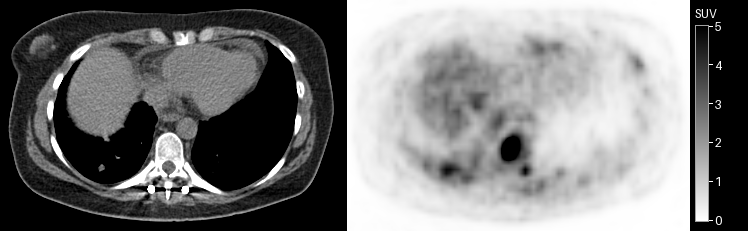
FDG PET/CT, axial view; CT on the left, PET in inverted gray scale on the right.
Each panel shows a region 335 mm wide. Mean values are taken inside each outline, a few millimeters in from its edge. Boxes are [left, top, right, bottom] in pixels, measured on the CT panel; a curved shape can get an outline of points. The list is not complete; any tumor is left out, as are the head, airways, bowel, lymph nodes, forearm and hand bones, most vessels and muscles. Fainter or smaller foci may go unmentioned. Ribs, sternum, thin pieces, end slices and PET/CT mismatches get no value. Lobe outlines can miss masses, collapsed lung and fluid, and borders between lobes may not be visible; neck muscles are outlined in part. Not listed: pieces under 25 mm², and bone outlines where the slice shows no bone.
Level of the lung bases and upper abdomen.
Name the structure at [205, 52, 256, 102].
Left ventricle, mean SUV 1.3, below the liver.
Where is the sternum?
At [175, 34, 192, 44].
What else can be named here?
Heart muscle: outline 240,49 261,52 262,71 258,82 244,99 228,110 219,114 202,113 192,103 192,87 215,63; mean SUV 1.3, below the liver
Aorta: [177, 118, 197, 139]; mean SUV 1.4, below the liver
Right ventricle: [162, 44, 230, 94]; mean SUV 1.7, below the liver
Vertebrae (parts of two levels): [149, 134, 187, 176] and [165, 181, 171, 197]; overlapped by the focus
Right paraspinal muscles: [123, 189, 162, 203]; mean SUV 1.1
Left paraspinal muscles: [172, 188, 216, 205]; mean SUV 1.3
IVC: [143, 94, 167, 110]
Liver: [68, 47, 136, 134]; mean SUV 2.5
Lower lobe of the left lung: [192, 83, 296, 188]; mean SUV 0.7, well below the liver
Right atrium: [143, 74, 179, 105]; mean SUV 1.6, below the liver
Right ribs: [71, 46, 88, 60] and [54, 75, 62, 90] and [48, 101, 53, 119] and [52, 137, 68, 167] and [117, 161, 154, 187]
Upper lobe of the left lung: [259, 43, 294, 88]; mean SUV 0.9, well below the liver
Lower lobe of the right lung: outline 74,64 65,86 64,103 67,116 80,131 110,137 125,125 137,103 151,107 142,122 146,131 153,128 150,148 131,176 126,174 132,163 131,153 125,155 120,168 108,160 94,161 90,166 92,178 105,180 111,177 114,182 97,182 80,173 61,150 55,131 54,106 61,81; mean SUV 1.5, below the liver
Left ribs: [280, 46, 294, 62] and [297, 83, 302, 97] and [294, 115, 299, 134] and [255, 160, 282, 185] and [184, 163, 219, 191]
Focal uptake in the spine, at [152, 134, 174, 161]: peak above the display maximum of SUV 5. A focus of increased uptake lies in the right lung field, in or next to the lower lobe of the right lung, at [93, 163, 114, 177]; SUV up to 4.8 here. There is a focus of increased uptake in the right lung field, in or next to the lower lobe of the right lung (SUV up to 3.4 here), at [115, 175, 124, 180].